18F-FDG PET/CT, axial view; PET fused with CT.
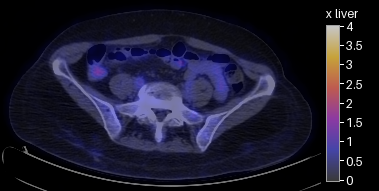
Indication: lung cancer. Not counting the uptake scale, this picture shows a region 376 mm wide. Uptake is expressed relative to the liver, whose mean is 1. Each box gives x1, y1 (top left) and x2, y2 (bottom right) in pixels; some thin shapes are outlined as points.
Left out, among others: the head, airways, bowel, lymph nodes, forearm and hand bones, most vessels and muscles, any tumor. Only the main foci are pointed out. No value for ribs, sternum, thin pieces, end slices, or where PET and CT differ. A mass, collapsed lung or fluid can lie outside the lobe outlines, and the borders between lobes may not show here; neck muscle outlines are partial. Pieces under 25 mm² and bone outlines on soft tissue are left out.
The slice passes through the pelvis.
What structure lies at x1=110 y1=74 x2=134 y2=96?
Right psoas muscle, about 0.4 x liver.
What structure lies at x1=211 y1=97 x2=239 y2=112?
Left iliacus muscle.
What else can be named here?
Sacrum: x1=116 y1=94 x2=202 y2=136; about 0.6 x liver
Left iliac bone: outline 267,75 271,76 274,83 271,92 244,103 226,116 202,151 196,136 207,118 232,109 255,90 262,76; about 0.5 x liver
Left paraspinal muscles: x1=162 y1=131 x2=193 y2=152; about 0.2 x liver
Right iliacus muscle: x1=82 y1=83 x2=109 y2=100
Left gluteus medius: outline 261,96 267,97 261,110 221,136 216,136 220,126 232,114; about 0.2 x liver
Right iliac bone: outline 58,58 86,91 112,107 120,125 113,138 105,129 93,102 70,80 54,72 53,61; about 0.6 x liver
Right gluteus medius: outline 59,78 72,84 92,104 101,119 100,123 71,97 60,84; about 0.3 x liver
Right iliac artery: x1=133 y1=78 x2=139 y2=81
Right paraspinal muscles: x1=120 y1=124 x2=153 y2=149; about 0.3 x liver
Left psoas muscle: x1=186 y1=80 x2=211 y2=104; about 0.3 x liver
Left iliac vein: x1=182 y1=91 x2=188 y2=98
Right iliac vein: x1=134 y1=80 x2=141 y2=88
Vertebra: x1=169 y1=123 x2=178 y2=125